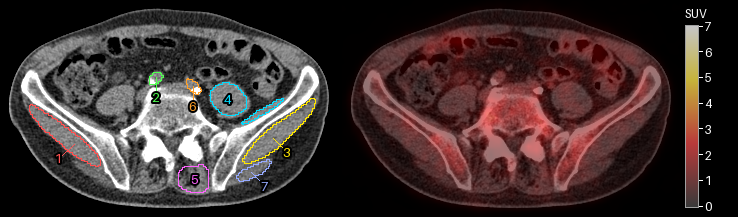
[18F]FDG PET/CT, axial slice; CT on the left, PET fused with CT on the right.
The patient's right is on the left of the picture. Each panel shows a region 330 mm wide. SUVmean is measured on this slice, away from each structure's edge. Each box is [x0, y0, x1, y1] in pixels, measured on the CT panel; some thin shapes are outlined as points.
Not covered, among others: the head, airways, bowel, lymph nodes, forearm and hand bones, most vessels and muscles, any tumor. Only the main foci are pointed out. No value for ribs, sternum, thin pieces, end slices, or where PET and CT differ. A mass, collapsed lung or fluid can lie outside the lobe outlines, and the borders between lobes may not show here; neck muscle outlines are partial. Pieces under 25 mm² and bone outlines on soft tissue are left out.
Pelvis.
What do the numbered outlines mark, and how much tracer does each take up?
1: right gluteus medius, SUVmean about 0.8
2: right iliac artery
3: left gluteus medius, SUVmean about 0.7
4: left psoas and iliacus, SUVmean about 0.9
5: left deep back muscles, SUVmean about 0.8
6: left iliac artery
7: left gluteus maximus, SUVmean about 0.7
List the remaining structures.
Left iliac vein: [170, 82, 186, 91]
Right iliac vein: [136, 87, 148, 101]
Right deep back muscles: [132, 161, 165, 191]; SUVmean about 0.7
Right gluteus maximus: [73, 161, 105, 183]
Right psoas: [98, 85, 134, 115]; SUVmean about 0.8
Right iliacus: [79, 116, 94, 123]
Left ilium: outline 306,65 317,75 317,86 312,94 267,124 238,156 225,189 213,191 213,169 230,133 282,104 296,88; SUVmean about 1.5
Right ilium: outline 29,70 37,73 44,92 62,109 93,129 112,136 129,175 128,189 116,188 95,147 83,135 22,91 22,79; SUVmean about 1.3
Sacrum: [209, 132, 226, 152] and [116, 135, 129, 148]
Vertebra: [121, 89, 215, 169]; SUVmean about 1.9